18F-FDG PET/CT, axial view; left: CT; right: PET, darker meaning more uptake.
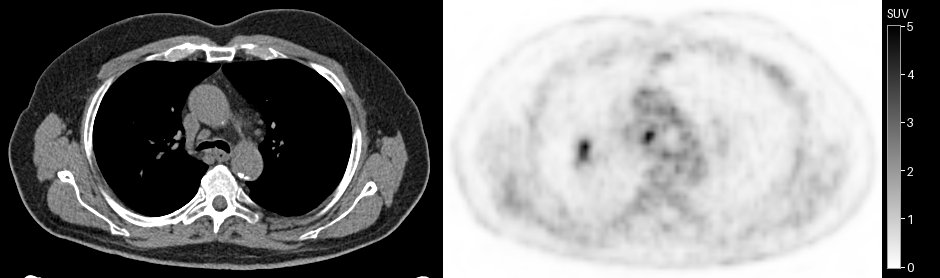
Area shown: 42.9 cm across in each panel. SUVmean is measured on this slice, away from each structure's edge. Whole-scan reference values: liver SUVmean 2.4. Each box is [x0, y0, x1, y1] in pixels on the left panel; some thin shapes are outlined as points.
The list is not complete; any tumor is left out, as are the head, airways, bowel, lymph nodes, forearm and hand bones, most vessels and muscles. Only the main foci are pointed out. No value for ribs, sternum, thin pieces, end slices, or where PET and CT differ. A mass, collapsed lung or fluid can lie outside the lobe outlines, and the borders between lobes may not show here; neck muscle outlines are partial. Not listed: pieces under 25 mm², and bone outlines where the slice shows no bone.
Thoracic level.
Anatomy and uptake:
- Left lower lobe: [246, 176, 334, 215]; SUVmean 0.5, well below the liver
- Right lower lobe: outline 205,169 193,197 179,208 161,215 143,214 135,209 154,201 164,203 166,199 190,189
- Left upper lobe: [223, 59, 350, 186]; SUVmean 0.4, well below the liver
- Right upper lobe: [94, 61, 217, 208]; SUVmean 0.5, well below the liver
- Aorta: [189, 84, 230, 126] and [231, 141, 262, 178]; SUVmean 1.8, below the liver
- Left deep back muscles: [223, 218, 261, 239]; SUVmean 0.8
- Right deep back muscles: [177, 218, 211, 239]; SUVmean 0.8
- Left scapula: outline 368,182 373,182 375,184 376,189 372,194 361,197 350,211 338,220 322,228 315,236 303,237 303,235 313,230 324,227 344,213 353,204
- Right scapula: outline 65,170 71,173 80,199 113,224 124,229 127,234 112,232 106,220 79,201 74,187 58,176 59,172
- Sternum: [204, 45, 235, 61]
- Vertebrae (parts of two levels): outline 217,166 224,166 233,176 236,183 234,200 253,212 257,216 256,222 249,222 237,214 226,215 224,219 203,214 190,223 183,222 191,210 205,202 206,190 202,181 and [214, 218, 222, 231]; SUVmean 1.4
- Right ribs: [145, 54, 167, 60] and outline 109,79 110,83 100,98 91,127 91,166 85,148 86,119 95,95 and outline 199,189 203,192 200,202 181,220 161,225 131,222 115,211 106,198 107,195 121,209 134,215 159,218 185,206
- Left ribs: [269, 51, 285, 58] and [312, 64, 344, 94] and outline 355,130 359,130 359,154 353,174 341,195 319,214 334,198 348,168 and [237, 189, 251, 204]
Focal uptake in the right lung field, in or next to the right upper lobe, at [137, 142, 145, 157]: peak above SUV 5, the top of the scale. There is a focus of increased uptake in the chest, near the midline (peak SUV 4.8 in this picture), at [202, 131, 210, 142].